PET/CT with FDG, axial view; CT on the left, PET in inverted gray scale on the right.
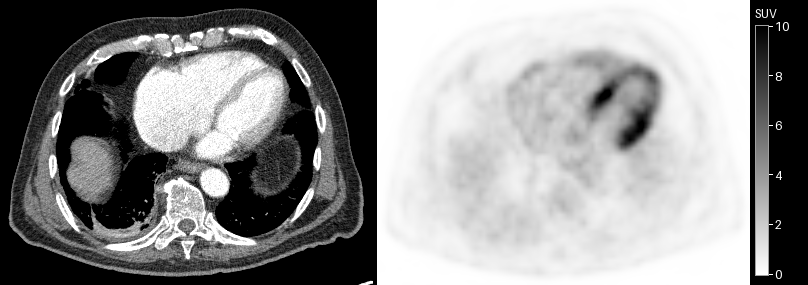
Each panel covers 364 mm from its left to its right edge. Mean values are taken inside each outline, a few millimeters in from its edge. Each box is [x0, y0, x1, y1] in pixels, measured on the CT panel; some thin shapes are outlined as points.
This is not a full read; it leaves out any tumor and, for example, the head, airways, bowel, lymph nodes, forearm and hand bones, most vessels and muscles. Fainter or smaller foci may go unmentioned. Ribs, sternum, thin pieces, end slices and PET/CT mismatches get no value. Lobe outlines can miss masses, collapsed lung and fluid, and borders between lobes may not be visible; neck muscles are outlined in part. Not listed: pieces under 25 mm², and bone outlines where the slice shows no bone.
Lower chest and upper abdomen.
| Structure | Location | Uptake |
|---|---|---|
| liver | [66, 136, 113, 200] | SUVmean 2.2 |
| left lower lobe | outline 303,109 309,110 315,121 316,144 312,177 295,209 278,226 261,234 240,235 226,229 216,214 217,205 230,192 231,178 226,164 252,158 250,192 259,198 273,198 284,192 302,169 303,149 302,141 293,132 283,132 283,127 | SUVmean 0.9, below the liver |
| right lower lobe | outline 82,89 99,95 98,108 105,116 101,132 74,135 67,145 65,183 78,200 84,202 84,221 77,217 69,204 60,180 56,151 65,104 and [97, 153, 165, 227] | SUVmean 0.7, well below the liver |
| right middle lobe | [96, 53, 136, 83] | - |
| left upper lobe | [283, 62, 309, 108] | - |
| myocardium | outline 263,65 275,67 286,78 286,104 266,137 240,148 233,141 258,129 274,108 279,98 279,79 273,74 262,74 248,81 225,107 216,126 210,121 208,109 240,73 | SUVmean 7.7, well above the liver |
| left atrium | [202, 133, 229, 152] | - |
| right atrium | [136, 69, 204, 146] | SUVmean 2.2, similar to the liver |
| left ventricle | [217, 75, 279, 140] | SUVmean 4.1, above the liver |
| right ventricle | [177, 52, 266, 111] | SUVmean 2.9, above the liver |
| aorta | [200, 167, 229, 197] | SUVmean 2.1, similar to the liver |
| inferior vena cava | [142, 135, 185, 151] | - |
| left deep back muscles | [193, 242, 242, 260] | SUVmean 0.8 |
| right deep back muscles | [133, 244, 181, 260] | SUVmean 0.8 |
| sternum | [177, 37, 198, 51] | - |
| vertebrae (parts of two levels) | [156, 178, 216, 249] and [182, 241, 193, 257] | SUVmean 1.9 |
| right ribs | [88, 50, 102, 63] and [60, 72, 75, 94] and [53, 112, 61, 135] and [49, 155, 55, 175] and [56, 193, 76, 229] and outline 164,217 167,226 147,245 133,249 106,248 108,244 122,244 142,238 156,228 | - |
| left ribs | [293, 59, 309, 84] and [316, 105, 324, 131] and [314, 149, 319, 169] and [294, 189, 313, 218] and outline 207,214 224,230 242,238 252,239 255,243 239,245 220,241 205,224 | - |